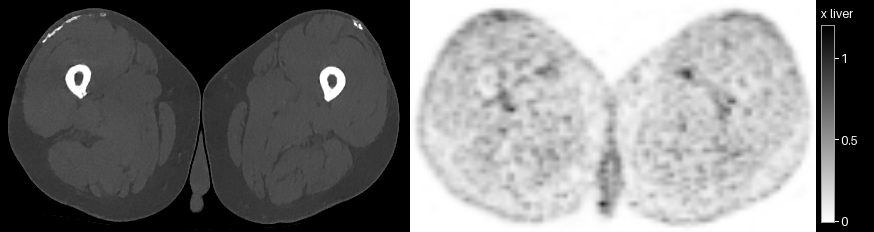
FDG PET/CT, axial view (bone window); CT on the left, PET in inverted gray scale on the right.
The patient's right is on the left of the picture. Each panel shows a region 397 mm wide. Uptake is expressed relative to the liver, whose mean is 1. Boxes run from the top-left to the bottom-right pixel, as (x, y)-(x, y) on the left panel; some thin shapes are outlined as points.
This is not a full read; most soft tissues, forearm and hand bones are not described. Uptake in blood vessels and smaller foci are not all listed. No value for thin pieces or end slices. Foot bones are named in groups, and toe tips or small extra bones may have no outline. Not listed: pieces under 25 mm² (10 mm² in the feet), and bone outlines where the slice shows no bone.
The slice passes through the thighs.
Structures:
Left femur: (320, 64)-(346, 101); mean uptake 0.2 times the liver's
Right femur: (65, 62)-(91, 98); mean uptake 0.2 times the liver's